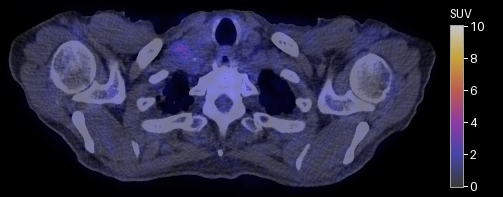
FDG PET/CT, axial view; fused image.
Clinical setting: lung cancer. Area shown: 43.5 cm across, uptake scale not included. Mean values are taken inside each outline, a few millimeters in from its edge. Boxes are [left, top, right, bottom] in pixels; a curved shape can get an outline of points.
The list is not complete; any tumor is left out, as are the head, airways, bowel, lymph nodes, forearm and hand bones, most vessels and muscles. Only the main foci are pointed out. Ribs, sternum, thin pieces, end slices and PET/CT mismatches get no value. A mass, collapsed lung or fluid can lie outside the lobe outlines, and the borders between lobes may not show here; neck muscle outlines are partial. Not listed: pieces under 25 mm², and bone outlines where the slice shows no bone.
Lower neck and top of the chest.
Upper lobe of the left lung [259, 72, 293, 113]: mean SUV 0.5. Upper lobe of the right lung at [164, 78, 190, 111]. The left lobe of the thyroid is at [236, 23, 246, 41]. Right lobe of the thyroid: [205, 30, 212, 46]. The left paraspinal muscles are at [227, 124, 256, 151], mean SUV 0.7. The right paraspinal muscles are at [184, 123, 216, 151], mean SUV 0.8. Left clavicle, [271, 32, 298, 57], mean SUV 0.8. The right clavicle is at [137, 38, 162, 70], mean SUV 0.8. The left humerus is at [350, 54, 391, 104], mean SUV 0.7. Right humerus, [50, 41, 95, 95], mean SUV 0.8. The left scapula is at outline 328,80 337,95 350,89 361,100 375,105 358,117 368,129 355,146 348,163 344,163 344,157 355,132 356,120 319,108 317,98 and [298, 146, 308, 167], mean SUV 1.0. The right scapula is at [70, 63, 124, 105] and [72, 111, 93, 152], mean SUV 1.0. Vertebrae (parts of three levels), [204, 64, 241, 86] and [204, 87, 244, 136] and [187, 116, 206, 130] and [242, 117, 258, 131], mean SUV 1.5. Right ribs at [150, 71, 167, 82] and [190, 79, 205, 95] and [137, 98, 155, 110] and [144, 113, 193, 131]. The left ribs are at [281, 71, 298, 82] and [242, 77, 257, 95] and [296, 98, 310, 111] and [253, 113, 303, 131].
Focal uptake in the lower neck or upper chest, right of the midline, at [177, 45, 185, 53]: SUV up to 2.9 here.